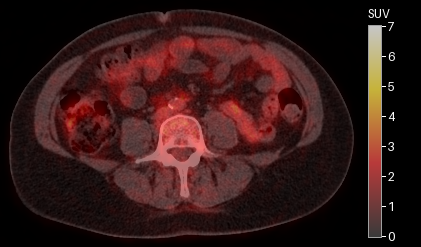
18F-FDG PET/CT, axial slice; fused image.
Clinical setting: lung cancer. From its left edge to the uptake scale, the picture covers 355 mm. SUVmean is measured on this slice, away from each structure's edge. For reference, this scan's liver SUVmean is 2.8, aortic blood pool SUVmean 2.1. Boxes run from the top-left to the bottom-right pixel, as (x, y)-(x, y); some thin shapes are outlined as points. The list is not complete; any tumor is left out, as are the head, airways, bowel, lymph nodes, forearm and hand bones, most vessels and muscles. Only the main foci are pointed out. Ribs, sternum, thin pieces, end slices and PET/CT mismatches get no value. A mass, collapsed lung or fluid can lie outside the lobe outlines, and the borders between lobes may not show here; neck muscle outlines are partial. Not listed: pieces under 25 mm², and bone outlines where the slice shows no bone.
The slice passes through the abdomen.
Left common iliac artery: (176, 101)-(185, 109). Right common iliac artery: (167, 99)-(177, 109). Left deep back muscles, (190, 162)-(249, 206), SUVmean 0.8. Right deep back muscles (116, 167)-(178, 207): SUVmean 0.8. The left psoas is at (206, 111)-(235, 147), SUVmean 0.9. Right psoas, (122, 119)-(152, 155), SUVmean 0.7. The vertebra is at outline (176, 114) (194, 117) (200, 125) (203, 144) (214, 154) (201, 155) (197, 164) (188, 167) (186, 196) (181, 195) (177, 167) (161, 160) (136, 163) (136, 159) (155, 152) (162, 122), SUVmean 2.3.